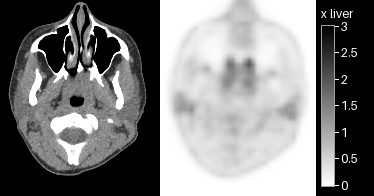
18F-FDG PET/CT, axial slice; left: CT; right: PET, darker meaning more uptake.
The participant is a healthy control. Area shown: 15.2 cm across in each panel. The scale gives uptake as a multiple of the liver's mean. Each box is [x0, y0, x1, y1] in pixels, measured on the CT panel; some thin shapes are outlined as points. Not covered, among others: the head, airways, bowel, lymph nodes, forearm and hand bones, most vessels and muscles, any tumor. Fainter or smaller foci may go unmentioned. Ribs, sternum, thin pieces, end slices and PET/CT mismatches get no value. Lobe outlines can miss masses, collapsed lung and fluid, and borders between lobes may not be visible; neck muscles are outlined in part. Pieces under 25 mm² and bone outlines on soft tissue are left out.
Level of the upper cervical spine.
| Structure | Location |
|---|---|
| cervical vertebrae (parts of two levels) | [55, 113, 89, 131] and [85, 115, 97, 127] and [61, 141, 83, 164] |
There is a focus of increased uptake at the level of the upper neck, over 4 cm in front of the spine (peak uptake 2.0 times the liver's mean), at [84, 60, 92, 73].